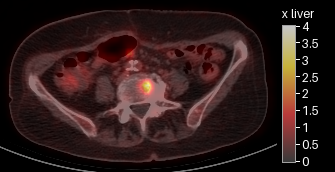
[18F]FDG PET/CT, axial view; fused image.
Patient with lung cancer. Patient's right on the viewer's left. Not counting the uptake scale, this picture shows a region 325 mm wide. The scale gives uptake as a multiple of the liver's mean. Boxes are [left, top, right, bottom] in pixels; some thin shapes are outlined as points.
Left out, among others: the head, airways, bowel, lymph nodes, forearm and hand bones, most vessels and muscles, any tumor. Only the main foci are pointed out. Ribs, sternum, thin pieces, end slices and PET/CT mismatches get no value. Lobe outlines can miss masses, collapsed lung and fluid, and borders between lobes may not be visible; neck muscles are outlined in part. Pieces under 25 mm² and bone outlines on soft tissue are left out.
Level of the iliac crests.
Structures:
Left common iliac artery: [134, 63, 141, 70]
Right common iliac artery: [125, 61, 133, 70]
Right iliac vein: [118, 75, 122, 80]
Left deep back muscles: [149, 120, 187, 142]; mean uptake 0.2 times the liver's
Right deep back muscles: [98, 124, 139, 146]; mean uptake 0.3 times the liver's
Left gluteus medius: outline 241,65 241,74 230,92 215,109 205,114 208,105 225,81
Right gluteus medius: outline 43,101 50,103 70,118 77,125 77,128 54,116 43,104
Left psoas: [165, 71, 187, 93]; mean uptake 0.3 times the liver's
Right psoas: [95, 78, 112, 101]; mean uptake 0.3 times the liver's
Left ilium: outline 239,40 246,48 245,58 206,105 199,124 195,128 189,126 187,117 190,109 219,84 231,64 234,43; mean uptake 0.5 times the liver's
Right ilium: outline 30,74 34,74 59,103 89,119 96,134 88,136 75,121 36,94 29,85; mean uptake 0.5 times the liver's
Vertebrae (parts of two levels): outline 138,84 146,89 153,85 166,100 178,103 179,106 160,112 152,110 144,120 143,130 138,118 143,118 147,113 151,105 149,102 130,104 128,107 131,112 123,117 122,122 115,113 104,113 120,102 121,93 126,86 131,88 and [150, 111, 157, 116] and [124, 115, 128, 121]; mean uptake 0.5 times the liver's away from the focus
There is a focus of increased uptake at the edge of the spine (peak uptake 3.5 times the liver's mean), at [142, 81, 150, 92]. At the edge of a vertebra, degenerative change or muscle can take up FDG; infection, inflammation or a tumor can look the same.